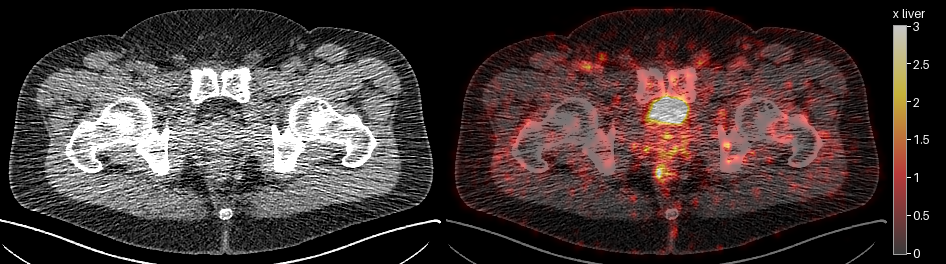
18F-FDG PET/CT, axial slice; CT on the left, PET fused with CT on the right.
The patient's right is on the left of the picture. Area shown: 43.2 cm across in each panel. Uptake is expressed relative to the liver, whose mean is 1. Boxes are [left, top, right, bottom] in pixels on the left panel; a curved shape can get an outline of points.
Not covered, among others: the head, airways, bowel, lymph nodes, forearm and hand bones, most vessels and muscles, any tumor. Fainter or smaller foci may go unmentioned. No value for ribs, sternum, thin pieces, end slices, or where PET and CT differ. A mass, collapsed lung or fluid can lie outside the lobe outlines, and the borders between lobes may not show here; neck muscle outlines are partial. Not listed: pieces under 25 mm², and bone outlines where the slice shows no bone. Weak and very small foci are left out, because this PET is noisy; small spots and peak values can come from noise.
Pelvis.
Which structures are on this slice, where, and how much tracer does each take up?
Right femoral artery at [128, 63, 139, 69]. Left femoral vein at [282, 63, 293, 74]. The right femoral vein is at [139, 63, 156, 74]. Left gluteus maximus, [248, 155, 395, 217], mean uptake 0.2 times the liver's. The right gluteus maximus is at [53, 167, 201, 219], mean uptake 0.2 times the liver's. Left iliopsoas [304, 64, 347, 106]: mean uptake 0.2 times the liver's. Right iliopsoas [97, 66, 132, 94]: mean uptake 0.3 times the liver's. The left acetabulum and ischium are at [271, 124, 304, 173], mean uptake 0.6 times the liver's. The left pubic bone is at [220, 67, 250, 103], mean uptake 1.0 times the liver's. Right acetabulum and ischium, [136, 126, 170, 174], mean uptake 0.4 times the liver's. The right pubic bone is at [190, 69, 218, 103], mean uptake 0.8 times the liver's. Coccyx or lowest sacrum: [220, 209, 232, 219]. Left femur, [288, 96, 376, 166], mean uptake 0.3 times the liver's. Right femur, [65, 96, 152, 172], mean uptake 0.2 times the liver's.
There is increased uptake at [202, 96, 242, 123] (peak over 3 x liver, where the scale ends).